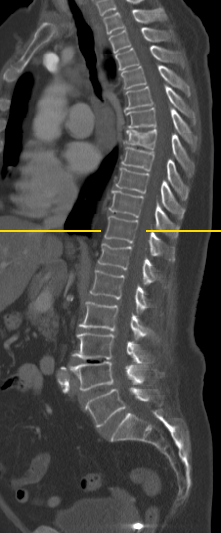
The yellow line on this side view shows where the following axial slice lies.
Level: T11.
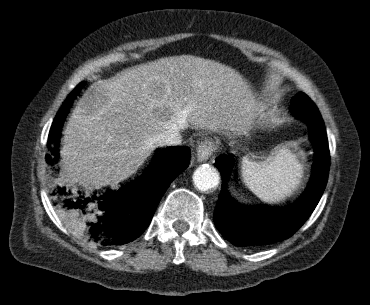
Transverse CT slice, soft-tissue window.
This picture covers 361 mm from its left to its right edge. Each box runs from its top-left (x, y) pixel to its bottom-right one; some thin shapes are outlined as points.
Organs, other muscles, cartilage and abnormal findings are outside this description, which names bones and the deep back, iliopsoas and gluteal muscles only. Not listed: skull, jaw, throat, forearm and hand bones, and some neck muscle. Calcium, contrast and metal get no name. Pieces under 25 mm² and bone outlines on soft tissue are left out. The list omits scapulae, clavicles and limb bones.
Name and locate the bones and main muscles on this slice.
Anatomy:
Part of T10: (173, 242) to (184, 262)
T11: (158, 189) to (206, 244)
Left rib 8: (327, 128) to (335, 155)
Left rib 9: (304, 194) to (326, 229)
Left rib 10: (244, 250) to (275, 261)
Left rib 11: (202, 220) to (226, 247)
Right rib 8: (41, 119) to (50, 144)
Right rib 9: (41, 191) to (66, 232)
Right rib 10: (101, 251) to (121, 258)
Right rib 11: (146, 218) to (159, 238)
Left paraspinal muscles: (187, 246) to (232, 272)
Right paraspinal muscles: (121, 243) to (172, 269)